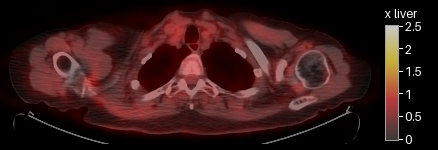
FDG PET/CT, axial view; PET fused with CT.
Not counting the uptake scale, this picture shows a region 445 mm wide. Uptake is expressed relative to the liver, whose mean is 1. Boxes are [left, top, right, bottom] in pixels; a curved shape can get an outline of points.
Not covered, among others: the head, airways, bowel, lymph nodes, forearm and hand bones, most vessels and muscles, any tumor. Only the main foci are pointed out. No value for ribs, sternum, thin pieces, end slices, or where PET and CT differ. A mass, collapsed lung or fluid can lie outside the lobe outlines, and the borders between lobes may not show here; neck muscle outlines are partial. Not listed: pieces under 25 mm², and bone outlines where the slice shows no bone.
Lower neck and top of the chest.
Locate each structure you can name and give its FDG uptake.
[{"structure": "left upper lobe", "location": "[203, 43, 253, 89]", "uptake": "mean uptake 0.2 times the liver's"}, {"structure": "right upper lobe", "location": "[139, 46, 189, 88]", "uptake": "mean uptake 0.3 times the liver's"}, {"structure": "left deep back muscles", "location": "[195, 93, 215, 107]", "uptake": "mean uptake 0.4 times the liver's"}, {"structure": "right deep back muscles", "location": "[165, 92, 187, 107]", "uptake": "mean uptake 0.5 times the liver's"}, {"structure": "left clavicle", "location": "outline 250,42 260,50 267,60 269,64 267,75 263,72 250,48"}, {"structure": "right clavicle", "location": "[88, 86, 92, 93]"}, {"structure": "left humerus", "location": "[295, 51, 329, 88]", "uptake": "mean uptake 0.1 times the liver's"}, {"structure": "right humerus", "location": "[53, 51, 77, 77]", "uptake": "mean uptake 0.2 times the liver's"}, {"structure": "left scapula", "location": "[291, 95, 314, 108] and [275, 62, 284, 83] and [293, 80, 297, 84]"}, {"structure": "vertebrae (parts of two levels)", "location": "[179, 54, 202, 74] and [167, 79, 187, 96] and [196, 80, 215, 96] and [186, 88, 198, 97]", "uptake": "mean uptake 0.7 times the liver's"}, {"structure": "right ribs", "location": "[142, 53, 151, 64] and outline 174,77 176,77 177,80 157,96 144,100 142,99 145,95 161,87 and [131, 81, 139, 88]"}, {"structure": "left ribs", "location": "[235, 48, 245, 57] and [254, 66, 263, 77] and outline 210,82 218,85 227,92 251,88 257,89 257,91 245,97 237,97 216,90"}]